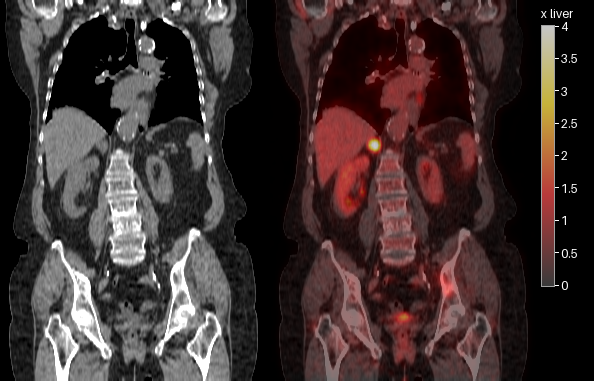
FDG PET/CT, coronal view; left: CT; right: fused PET/CT.
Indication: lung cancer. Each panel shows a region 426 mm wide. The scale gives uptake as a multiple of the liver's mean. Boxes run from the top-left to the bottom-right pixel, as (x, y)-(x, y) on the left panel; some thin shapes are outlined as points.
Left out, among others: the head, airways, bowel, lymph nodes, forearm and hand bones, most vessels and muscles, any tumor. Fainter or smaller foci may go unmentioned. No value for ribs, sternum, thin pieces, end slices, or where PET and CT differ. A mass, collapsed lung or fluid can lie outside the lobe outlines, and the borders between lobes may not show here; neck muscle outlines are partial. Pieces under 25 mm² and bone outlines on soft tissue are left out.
The plane lies in the middle of the trunk.
On this slice:
- Left kidney: (146, 156)-(173, 202); mean uptake 0.9 times the liver's
- Right kidney: (62, 156)-(98, 218); mean uptake 1.3 times the liver's
- Liver: (44, 109)-(105, 186); mean uptake on this slice 1.1 times the whole liver's mean
- Left lower lobe: (147, 100)-(201, 127) and (140, 125)-(143, 130)
- Right lower lobe: (47, 78)-(118, 130); mean uptake 0.4 times the liver's
- Right middle lobe: (81, 75)-(94, 80) and (55, 78)-(59, 80)
- Left upper lobe: (146, 19)-(198, 111); mean uptake 0.3 times the liver's
- Right upper lobe: (56, 16)-(126, 77); mean uptake 0.2 times the liver's
- Spleen: (185, 131)-(203, 171) and outline (158, 125) (166, 125) (166, 127) (161, 127) (160, 130) (155, 130) (154, 133) (151, 134) (151, 140) (145, 140) (145, 134) (147, 133) (147, 131) (151, 131) (152, 128) (157, 128); mean uptake 0.9 times the liver's
- Left atrium: (115, 78)-(140, 105); mean uptake 0.9 times the liver's
- Aorta: (117, 106)-(137, 140) and (141, 37)-(151, 49); mean uptake 0.8 times the liver's
- Portal and splenic vein: (171, 147)-(177, 152) and (165, 144)-(169, 146)
- Pulmonary artery: (141, 56)-(155, 71); mean uptake 0.8 times the liver's
- Left gluteus medius: (191, 237)-(227, 314); mean uptake 0.3 times the liver's
- Right gluteus medius: (34, 250)-(62, 324); mean uptake 0.3 times the liver's
- Left gluteus minimus: outline (187, 269) (190, 269) (195, 293) (198, 299) (201, 300) (203, 308) (197, 308) (193, 302) (191, 290) (186, 283)
- Right gluteus minimus: (59, 272)-(73, 314)
- Left psoas: outline (136, 178) (140, 181) (156, 215) (157, 233) (155, 236) (149, 233) (144, 221) (144, 209) (141, 205) (140, 190) (136, 186); mean uptake 0.2 times the liver's
- Left iliacus: (167, 244)-(183, 264)
- Right psoas: (91, 181)-(107, 249); mean uptake 0.3 times the liver's
- Right iliacus: (68, 253)-(92, 277); mean uptake 0.4 times the liver's
- Left ilium, acetabulum and ischium: outline (193, 228) (199, 231) (200, 236) (197, 236) (195, 243) (192, 244) (189, 255) (184, 262) (183, 274) (187, 293) (190, 297) (190, 302) (194, 306) (194, 311) (190, 318) (187, 319) (184, 327) (175, 330) (165, 340) (160, 355) (156, 355) (155, 344) (164, 339) (173, 299) (171, 272) (176, 262) (179, 262) (182, 256) (185, 255) (188, 237); mean uptake 0.7 times the liver's
- Right ilium, acetabulum and ischium: outline (54, 240) (60, 240) (63, 255) (66, 261) (72, 265) (74, 271) (81, 272) (87, 278) (89, 296) (96, 315) (99, 333) (103, 343) (110, 350) (110, 358) (103, 358) (99, 347) (92, 343) (92, 340) (86, 336) (81, 327) (78, 327) (73, 318) (73, 278) (65, 268) (58, 250) (53, 249); mean uptake 0.5 times the liver's
- Sacrum: (114, 256)-(143, 264)
- Left clavicle: (172, 3)-(179, 8)
- Right clavicle: (76, 0)-(82, 2)
- Left femur: (188, 312)-(220, 380) and (183, 309)-(193, 321); mean uptake 0.3 times the liver's
- Right femur: (45, 315)-(77, 380); mean uptake 0.3 times the liver's
- Left humerus: (206, 0)-(225, 21); mean uptake 0.2 times the liver's
- Right humerus: (32, 0)-(58, 15); mean uptake 0.1 times the liver's
- Right scapula: (44, 6)-(57, 18) and (65, 0)-(72, 8)
- Vertebrae (parts of 8 levels): (128, 0)-(135, 2) and (124, 0)-(134, 5) and (115, 150)-(121, 155) and (107, 156)-(132, 174) and (106, 178)-(135, 196) and (108, 197)-(136, 214) and (112, 215)-(140, 233) and (110, 234)-(144, 252); mean uptake 0.7 times the liver's
- Right ribs: (91, 12)-(97, 18) and (72, 25)-(77, 30) and (64, 41)-(67, 46) and (58, 53)-(61, 58) and (53, 66)-(57, 71) and (48, 78)-(52, 86) and (46, 94)-(50, 99) and (43, 109)-(46, 121) and (40, 131)-(42, 143) and (39, 156)-(41, 161)
- Left ribs: (163, 19)-(170, 24) and (183, 31)-(188, 36) and (191, 41)-(194, 49) and (193, 56)-(198, 61) and (196, 69)-(201, 74) and (199, 81)-(203, 90) and (199, 97)-(203, 102) and (202, 112)-(205, 121) and (205, 134)-(209, 143) and (208, 156)-(211, 161)
Further areas of uptake in the abdomen or pelvis: (98, 137)-(110, 152) and (131, 315)-(136, 318); highest among them: peak above 4 times the liver's mean, the top of the scale.